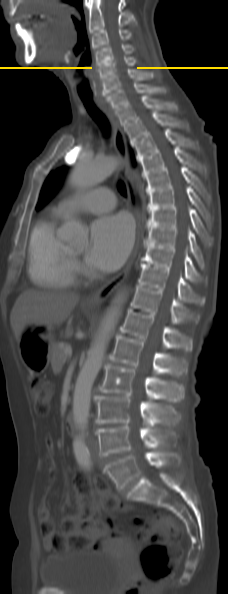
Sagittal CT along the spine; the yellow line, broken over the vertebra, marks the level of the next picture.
The slice is at C5.
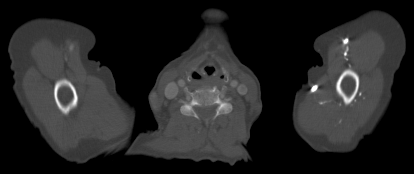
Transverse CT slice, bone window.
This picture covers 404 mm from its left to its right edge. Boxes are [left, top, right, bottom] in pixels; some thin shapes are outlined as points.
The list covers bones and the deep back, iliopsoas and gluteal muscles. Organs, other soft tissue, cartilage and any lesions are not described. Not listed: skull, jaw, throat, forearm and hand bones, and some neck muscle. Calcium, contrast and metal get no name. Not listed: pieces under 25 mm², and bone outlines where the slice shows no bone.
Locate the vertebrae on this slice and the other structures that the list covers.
C5 vertebra at [180, 87, 231, 118]. Left humerus: [336, 66, 359, 106]. Right humerus at [54, 78, 77, 115].